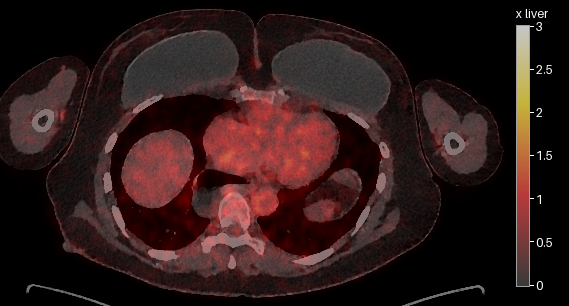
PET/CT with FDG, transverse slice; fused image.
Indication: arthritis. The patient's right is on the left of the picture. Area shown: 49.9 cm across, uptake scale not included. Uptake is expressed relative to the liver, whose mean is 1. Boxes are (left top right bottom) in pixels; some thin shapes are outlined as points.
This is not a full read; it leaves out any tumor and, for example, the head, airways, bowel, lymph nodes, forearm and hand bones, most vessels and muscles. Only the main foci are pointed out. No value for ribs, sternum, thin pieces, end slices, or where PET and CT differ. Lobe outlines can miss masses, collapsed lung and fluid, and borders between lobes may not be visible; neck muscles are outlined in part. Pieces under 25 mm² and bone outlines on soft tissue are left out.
Level of the lung bases and upper abdomen.
| Structure | Location | Uptake |
|---|---|---|
| liver | (121 128 192 209) | - |
| left lower lobe | outline 353,156 378,160 377,183 354,226 327,249 309,255 288,252 265,235 258,219 278,209 279,191 306,187 316,180 317,183 300,199 301,219 318,227 334,225 349,216 364,195 364,174 355,164 342,163 324,176 335,164 | - |
| right lower lobe | outline 118,148 126,148 120,160 119,183 133,205 141,210 162,210 178,198 194,177 189,207 195,216 208,219 205,229 178,249 155,249 138,238 126,226 113,192 110,165 112,151 and outline 196,151 203,153 205,159 198,171 199,174 215,171 229,176 219,175 215,179 221,180 218,183 199,183 199,174 193,175 | - |
| right middle lobe | (112 94 232 152) | - |
| left upper lobe | (330 111 381 161) | mean uptake 0.2 times the liver's |
| spleen | (305 200 334 221) | - |
| myocardium | outline 311,112 327,115 336,125 336,148 327,167 313,179 302,184 284,184 266,164 264,152 286,126 | mean uptake 0.7 times the liver's |
| right atrium | (204 120 262 171) | mean uptake 0.9 times the liver's |
| left ventricle | (274 120 330 174) | mean uptake 0.9 times the liver's |
| right ventricle | (241 106 305 153) | mean uptake 0.8 times the liver's |
| aorta | (250 188 278 215) | mean uptake 1.0 times the liver's |
| inferior vena cava | (213 162 225 170) | - |
| left deep back muscles | (237 248 285 271) | mean uptake 0.3 times the liver's |
| right deep back muscles | (183 245 228 268) | mean uptake 0.3 times the liver's |
| left humerus | (444 131 466 155) | mean uptake 0.1 times the liver's |
| right humerus | (30 108 54 132) | mean uptake 0.1 times the liver's |
| sternum | (240 87 276 102) | - |
| vertebrae (parts of two levels) | (218 194 249 227) and (204 234 261 253) and (229 257 235 267) | mean uptake 0.8 times the liver's |
| right ribs | (134 94 163 111) and (106 132 117 151) and (104 172 111 191) and (112 205 126 236) and (146 249 179 260) | - |
| left ribs | (346 112 367 127) and (380 142 388 156) and (377 172 385 191) and (352 206 370 233) and (294 248 333 264) | - |